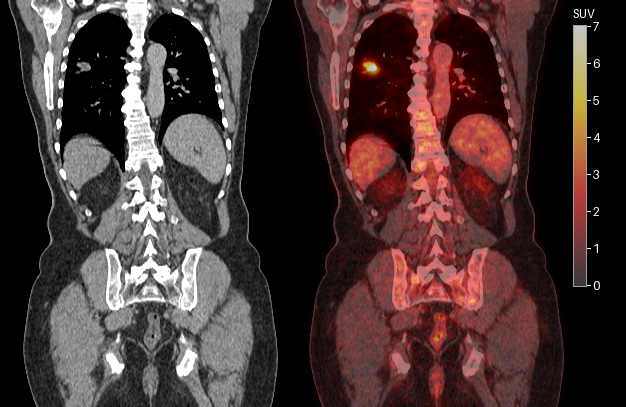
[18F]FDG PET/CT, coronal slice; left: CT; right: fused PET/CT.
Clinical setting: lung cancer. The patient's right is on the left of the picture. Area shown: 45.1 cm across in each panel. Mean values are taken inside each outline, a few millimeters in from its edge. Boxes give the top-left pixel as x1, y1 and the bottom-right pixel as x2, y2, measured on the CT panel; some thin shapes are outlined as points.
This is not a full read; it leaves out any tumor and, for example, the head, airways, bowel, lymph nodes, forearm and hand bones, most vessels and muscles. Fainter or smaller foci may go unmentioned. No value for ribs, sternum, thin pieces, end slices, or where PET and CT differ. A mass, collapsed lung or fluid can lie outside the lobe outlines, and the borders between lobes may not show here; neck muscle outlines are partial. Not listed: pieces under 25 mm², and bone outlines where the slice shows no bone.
The plane lies in the back part of the trunk.
Liver, x1=63 y1=139 x2=109 y2=190, SUVmean 2.5. The left lower lobe is at x1=159 y1=66 x2=222 y2=142, SUVmean 0.8. The right lower lobe is at x1=60 y1=66 x2=125 y2=170, SUVmean 0.7. The left upper lobe is at x1=149 y1=13 x2=209 y2=65, SUVmean 0.6. Right upper lobe, x1=65 y1=13 x2=128 y2=78, SUVmean 0.7. Spleen, x1=163 y1=114 x2=225 y2=183, SUVmean 2.4. Aorta x1=146 y1=43 x2=166 y2=117: SUVmean 2.3. Left deep back muscles, x1=156 y1=223 x2=184 y2=252, SUVmean 0.9. Right deep back muscles x1=115 y1=218 x2=142 y2=263: SUVmean 1.3. Left gluteus maximus x1=201 y1=293 x2=250 y2=406: SUVmean 0.8. Right gluteus maximus x1=51 y1=281 x2=102 y2=406: SUVmean 0.8. The left gluteus medius is at x1=198 y1=253 x2=229 y2=314, SUVmean 1.1. The right gluteus medius is at x1=81 y1=249 x2=106 y2=303, SUVmean 1.2. Left ilium x1=180 y1=248 x2=200 y2=310: SUVmean 2.3. Left ischium x1=176 y1=349 x2=196 y2=376: SUVmean 1.2. Left hip bone at x1=180 y1=334 x2=184 y2=342. The right ilium is at x1=106 y1=249 x2=120 y2=308, SUVmean 2.6. Right ischium, x1=106 y1=353 x2=123 y2=372, SUVmean 1.4. Sacrum, x1=120 y1=272 x2=165 y2=307 and x1=153 y1=270 x2=180 y2=307, SUVmean 2.4. Right clavicle: x1=83 y1=0 x2=91 y2=5. The right humerus is at x1=31 y1=0 x2=61 y2=18, SUVmean 0.7. Right scapula, x1=44 y1=51 x2=52 y2=110 and x1=43 y1=15 x2=61 y2=42 and x1=67 y1=0 x2=73 y2=7, SUVmean 1.1. Vertebrae (parts of 18 levels), x1=129 y1=0 x2=146 y2=1 and x1=126 y1=2 x2=147 y2=14 and x1=128 y1=15 x2=146 y2=27 and x1=131 y1=28 x2=143 y2=40 and x1=131 y1=41 x2=143 y2=53 and x1=130 y1=53 x2=141 y2=59 and x1=126 y1=62 x2=139 y2=67 and x1=128 y1=68 x2=139 y2=80 and x1=124 y1=79 x2=139 y2=93 and x1=123 y1=92 x2=142 y2=108 and x1=122 y1=107 x2=147 y2=121 and x1=124 y1=120 x2=153 y2=138 and x1=128 y1=137 x2=156 y2=155 and x1=128 y1=154 x2=160 y2=170 and outline 136,176 139,180 139,185 141,186 141,194 143,197 141,202 140,191 138,188 126,188 126,184 131,182 and x1=151 y1=176 x2=160 y2=188 and x1=154 y1=191 x2=166 y2=203 and x1=130 y1=193 x2=138 y2=205 and x1=137 y1=201 x2=158 y2=218 and x1=122 y1=203 x2=128 y2=207 and x1=159 y1=212 x2=163 y2=218 and x1=132 y1=214 x2=135 y2=220 and x1=172 y1=216 x2=176 y2=222 and x1=144 y1=219 x2=155 y2=233 and x1=144 y1=240 x2=155 y2=254 and x1=135 y1=257 x2=166 y2=271, SUVmean 2.8. Right ribs: x1=97 y1=4 x2=114 y2=10 and x1=78 y1=21 x2=86 y2=27 and x1=68 y1=34 x2=74 y2=40 and x1=63 y1=47 x2=67 y2=55 and x1=60 y1=62 x2=66 y2=70 and x1=59 y1=81 x2=62 y2=87 and x1=58 y1=99 x2=62 y2=108 and x1=56 y1=118 x2=59 y2=128 and x1=55 y1=143 x2=59 y2=153 and x1=125 y1=161 x2=129 y2=170 and x1=60 y1=169 x2=64 y2=179 and x1=70 y1=191 x2=75 y2=198 and x1=85 y1=208 x2=90 y2=215. The left ribs are at x1=172 y1=8 x2=182 y2=14 and x1=191 y1=23 x2=200 y2=29 and x1=204 y1=38 x2=208 y2=44 and x1=209 y1=54 x2=214 y2=61 and x1=212 y1=69 x2=217 y2=76 and x1=215 y1=84 x2=219 y2=91 and x1=219 y1=99 x2=222 y2=108 and x1=222 y1=118 x2=226 y2=127 and x1=226 y1=139 x2=230 y2=149 and x1=226 y1=165 x2=230 y2=175 and x1=219 y1=191 x2=222 y2=196.
A focus of increased uptake lies in the right lung field, in or next to the right upper lobe, at x1=78 y1=62 x2=92 y2=74; peak above SUV 7, the top of the scale.